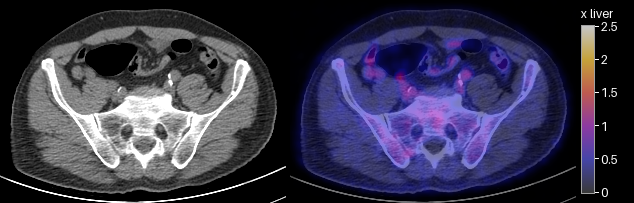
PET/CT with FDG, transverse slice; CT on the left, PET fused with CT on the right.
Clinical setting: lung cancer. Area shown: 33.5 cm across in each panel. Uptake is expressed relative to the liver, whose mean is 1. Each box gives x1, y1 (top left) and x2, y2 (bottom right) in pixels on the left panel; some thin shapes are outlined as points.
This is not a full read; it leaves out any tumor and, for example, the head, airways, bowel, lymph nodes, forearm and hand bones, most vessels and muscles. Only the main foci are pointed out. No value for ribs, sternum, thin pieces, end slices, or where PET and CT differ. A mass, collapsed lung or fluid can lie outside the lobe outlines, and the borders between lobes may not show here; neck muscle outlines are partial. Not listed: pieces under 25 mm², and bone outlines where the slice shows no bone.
The slice passes through the pelvis.
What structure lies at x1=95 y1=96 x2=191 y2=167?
Sacrum, mean uptake 0.7 times the liver's.
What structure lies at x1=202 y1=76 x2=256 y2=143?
Left gluteus medius, mean uptake 0.3 times the liver's.
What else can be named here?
Right gluteus minimus: x1=42 y1=73 x2=57 y2=105
Right iliac vein: x1=110 y1=89 x2=119 y2=99
Right deep back muscles: x1=118 y1=157 x2=139 y2=177; mean uptake 0.4 times the liver's
Left deep back muscles: x1=149 y1=159 x2=172 y2=177; mean uptake 0.4 times the liver's
Left gluteus maximus: x1=189 y1=139 x2=235 y2=173; mean uptake 0.3 times the liver's
Left iliopsoas: x1=176 y1=70 x2=232 y2=111; mean uptake 0.2 times the liver's
Right gluteus medius: x1=27 y1=80 x2=85 y2=144; mean uptake 0.3 times the liver's
Right iliac artery: x1=108 y1=81 x2=117 y2=89
Right gluteus maximus: x1=37 y1=137 x2=102 y2=179; mean uptake 0.3 times the liver's
Right ilium: outline 46,59 52,60 58,87 67,103 83,115 94,115 98,132 118,158 116,166 109,167 103,163 79,125 55,99 48,74 42,67 42,62; mean uptake 0.7 times the liver's
Left iliac artery: x1=168 y1=71 x2=179 y2=83
Left ilium: outline 238,60 246,62 249,68 241,89 204,129 187,163 181,168 177,167 172,162 172,157 177,145 190,129 192,114 208,114 228,97 232,91; mean uptake 0.7 times the liver's
Right iliopsoas: x1=57 y1=72 x2=108 y2=113; mean uptake 0.3 times the liver's
Left iliac vein: x1=167 y1=85 x2=173 y2=92